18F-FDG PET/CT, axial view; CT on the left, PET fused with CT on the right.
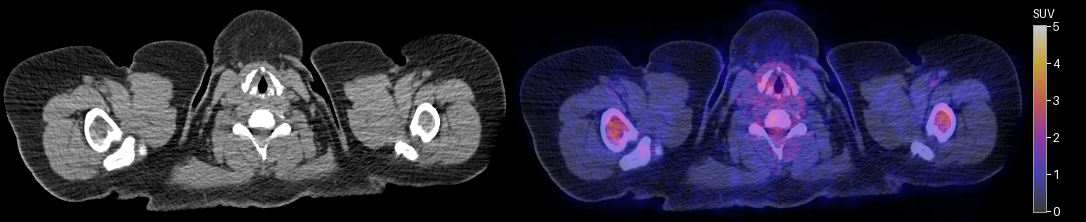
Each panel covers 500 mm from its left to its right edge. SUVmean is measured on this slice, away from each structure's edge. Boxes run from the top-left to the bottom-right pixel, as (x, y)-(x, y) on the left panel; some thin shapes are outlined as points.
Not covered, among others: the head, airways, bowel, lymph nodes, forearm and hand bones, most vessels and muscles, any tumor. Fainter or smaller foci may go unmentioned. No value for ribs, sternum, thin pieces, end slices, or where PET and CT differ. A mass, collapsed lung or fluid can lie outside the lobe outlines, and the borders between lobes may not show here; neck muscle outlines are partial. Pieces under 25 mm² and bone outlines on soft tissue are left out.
Level of the middle cervical spine.
Anatomy and uptake:
Left deep back muscles (part): (269, 139)-(296, 167); SUVmean 1.2
Right deep back muscles (part): (228, 145)-(251, 167); SUVmean 0.9
Right clavicle: (140, 147)-(145, 154)
Left humerus: (410, 103)-(439, 143); SUVmean 2.0
Right humerus: (85, 108)-(122, 152); SUVmean 2.1
Left scapula: (395, 142)-(417, 160)
Right scapula: (104, 138)-(133, 169); SUVmean 1.3
Cervical vertebrae (parts of two levels): (251, 110)-(273, 127) and (234, 123)-(250, 135) and (272, 123)-(290, 136) and (255, 143)-(265, 158)